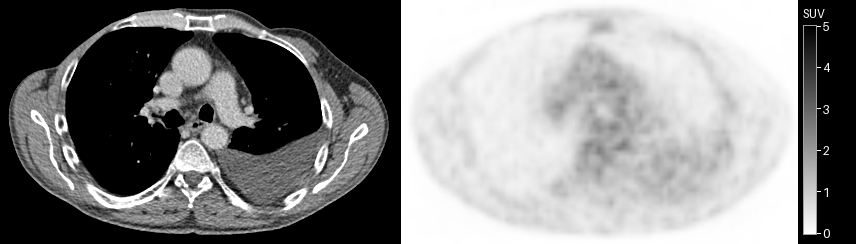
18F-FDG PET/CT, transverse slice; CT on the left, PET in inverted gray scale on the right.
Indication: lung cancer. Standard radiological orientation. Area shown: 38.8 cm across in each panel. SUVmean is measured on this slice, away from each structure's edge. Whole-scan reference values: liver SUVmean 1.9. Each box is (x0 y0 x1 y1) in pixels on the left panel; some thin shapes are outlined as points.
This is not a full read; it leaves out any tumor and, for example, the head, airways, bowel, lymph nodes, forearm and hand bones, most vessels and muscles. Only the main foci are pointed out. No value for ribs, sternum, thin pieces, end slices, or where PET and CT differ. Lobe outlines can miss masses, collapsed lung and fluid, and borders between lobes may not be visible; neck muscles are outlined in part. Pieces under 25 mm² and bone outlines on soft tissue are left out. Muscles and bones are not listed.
Thoracic level.
[{"structure": "left lower lobe", "location": "(228 138 241 150)"}, {"structure": "right lower lobe", "location": "(71 129 180 194)", "uptake": "SUVmean about 0.4, well below the liver"}, {"structure": "left upper lobe", "location": "(214 34 321 154)", "uptake": "SUVmean about 0.5, well below the liver"}, {"structure": "right upper lobe", "location": "(67 27 192 137)", "uptake": "SUVmean about 0.4, well below the liver"}, {"structure": "aorta", "location": "(173 47 210 85) and (201 124 229 150)", "uptake": "SUVmean about 1.6, below the liver"}, {"structure": "pulmonary artery", "location": "(205 72 241 126) and (159 98 180 109)", "uptake": "SUVmean about 1.7, similar to the liver"}]